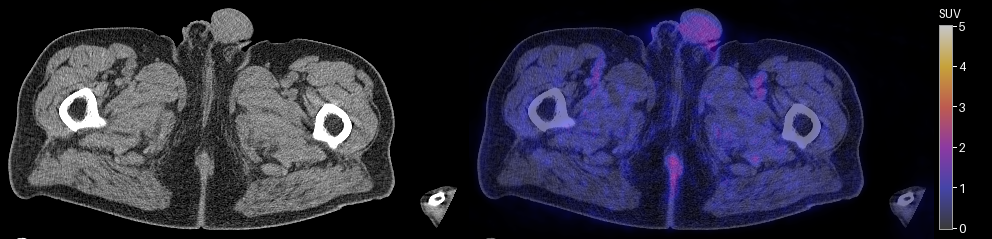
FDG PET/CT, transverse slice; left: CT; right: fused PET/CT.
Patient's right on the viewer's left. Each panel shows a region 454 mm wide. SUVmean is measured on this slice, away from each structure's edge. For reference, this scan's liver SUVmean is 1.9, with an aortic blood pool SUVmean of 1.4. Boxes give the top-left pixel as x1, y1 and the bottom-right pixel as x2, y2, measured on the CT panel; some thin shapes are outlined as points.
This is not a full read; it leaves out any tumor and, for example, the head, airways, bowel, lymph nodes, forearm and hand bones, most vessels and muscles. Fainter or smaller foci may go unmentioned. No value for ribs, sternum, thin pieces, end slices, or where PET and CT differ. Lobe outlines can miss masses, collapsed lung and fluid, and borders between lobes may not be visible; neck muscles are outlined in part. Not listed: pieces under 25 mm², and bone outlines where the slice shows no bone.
Level of the upper thighs, below the pelvic bones.
Anatomy and uptake:
Left gluteus maximus: x1=241 y1=163 x2=363 y2=214; mean SUV 0.6
Right gluteus maximus: x1=45 y1=149 x2=167 y2=207; mean SUV 0.5
Left femur: x1=312 y1=103 x2=351 y2=147; mean SUV 0.5
Right femur: x1=59 y1=87 x2=105 y2=131; mean SUV 0.6